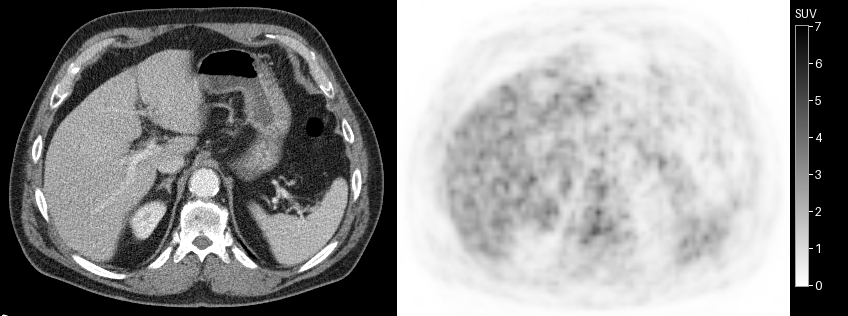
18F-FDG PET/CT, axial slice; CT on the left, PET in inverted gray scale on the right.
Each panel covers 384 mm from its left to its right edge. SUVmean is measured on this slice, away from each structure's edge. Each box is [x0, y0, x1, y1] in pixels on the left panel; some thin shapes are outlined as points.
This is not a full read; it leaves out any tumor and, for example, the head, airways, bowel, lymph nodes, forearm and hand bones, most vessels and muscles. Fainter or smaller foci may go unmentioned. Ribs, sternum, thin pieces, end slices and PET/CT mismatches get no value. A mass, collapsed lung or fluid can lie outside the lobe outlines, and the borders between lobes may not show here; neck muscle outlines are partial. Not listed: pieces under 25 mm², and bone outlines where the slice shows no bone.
Abdominal level.
[{"structure": "right adrenal gland", "location": "[156, 176, 173, 193]"}, {"structure": "right kidney", "location": "[133, 202, 165, 238]", "uptake": "SUVmean 2.6"}, {"structure": "liver", "location": "[43, 50, 205, 261]", "uptake": "SUVmean 2.1"}, {"structure": "spleen", "location": "[248, 177, 347, 264]", "uptake": "SUVmean 1.7"}, {"structure": "stomach", "location": "[196, 48, 292, 181]", "uptake": "SUVmean 0.9"}, {"structure": "aorta", "location": "[189, 168, 218, 196]", "uptake": "SUVmean 2.3"}, {"structure": "inferior vena cava", "location": "[157, 154, 184, 173]", "uptake": "SUVmean 2.0"}, {"structure": "portal and splenic vein", "location": "outline 153,133 158,147 155,152 140,159 133,166 120,162 134,151 144,148 and [279, 188, 304, 215] and [140, 108, 150, 115]"}, {"structure": "left deep back muscles", "location": "[206, 257, 270, 292]", "uptake": "SUVmean 0.9"}, {"structure": "right deep back muscles", "location": "[137, 257, 196, 290]", "uptake": "SUVmean 1.1"}, {"structure": "vertebra", "location": "[174, 202, 228, 261]", "uptake": "SUVmean 2.6"}, {"structure": "right ribs", "location": "[49, 87, 65, 107] and [32, 137, 41, 161] and [36, 191, 47, 221] and [173, 233, 178, 244] and [151, 246, 171, 267] and [74, 257, 125, 278]"}, {"structure": "left ribs", "location": "[322, 86, 333, 95] and [342, 120, 353, 142] and [353, 170, 359, 201] and [224, 233, 255, 267] and [299, 244, 335, 272]"}]